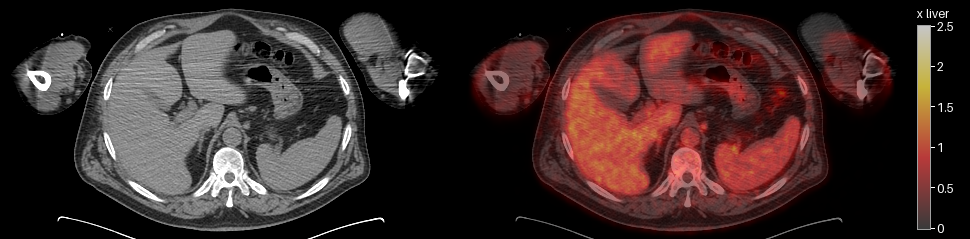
FDG PET/CT, axial view; left: CT; right: fused PET/CT.
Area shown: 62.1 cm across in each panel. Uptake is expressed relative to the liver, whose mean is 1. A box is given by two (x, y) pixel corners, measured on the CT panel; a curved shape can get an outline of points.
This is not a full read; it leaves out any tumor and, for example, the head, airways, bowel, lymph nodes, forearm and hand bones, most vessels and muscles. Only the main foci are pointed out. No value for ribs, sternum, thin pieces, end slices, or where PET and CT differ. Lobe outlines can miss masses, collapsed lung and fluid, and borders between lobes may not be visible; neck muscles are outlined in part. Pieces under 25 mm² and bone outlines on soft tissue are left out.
Abdominal level.
The right adrenal gland is at (197, 131)-(205, 152). Liver (107, 30)-(246, 194): here 0.9 times the whole liver's mean. The spleen is at (256, 116)-(340, 190), mean uptake 0.8 times the liver's. Stomach (242, 64)-(302, 119) and (263, 126)-(277, 139): mean uptake 0.5 times the liver's. The aorta is at (222, 127)-(240, 146), mean uptake 0.8 times the liver's. Inferior vena cava at (199, 120)-(212, 130). Portal and splenic vein, (176, 102)-(195, 122), mean uptake 0.7 times the liver's. Left deep back muscles (234, 191)-(275, 212): mean uptake 0.3 times the liver's. Right deep back muscles, (179, 192)-(226, 215), mean uptake 0.3 times the liver's. The left humerus is at (399, 55)-(424, 98), mean uptake 0.3 times the liver's. Right humerus, (27, 71)-(50, 90), mean uptake 0.3 times the liver's. The vertebrae (parts of two levels) are at (212, 148)-(248, 196) and (227, 191)-(231, 206), mean uptake 0.8 times the liver's. Right ribs at (104, 80)-(111, 99) and (104, 134)-(115, 159) and outline (211, 173) (214, 174) (215, 178) (209, 188) (201, 194) (194, 195) (209, 179) and outline (129, 182) (143, 187) (145, 190) (163, 201) (155, 200) (154, 198) (140, 193). Left ribs at (340, 77)-(348, 93) and (342, 127)-(350, 149) and outline (245, 173) (250, 180) (263, 187) (265, 193) (260, 193) (254, 190) (244, 179) (243, 175) and outline (325, 179) (327, 179) (327, 181) (317, 191) (303, 197) (294, 198) (306, 193) (312, 187).